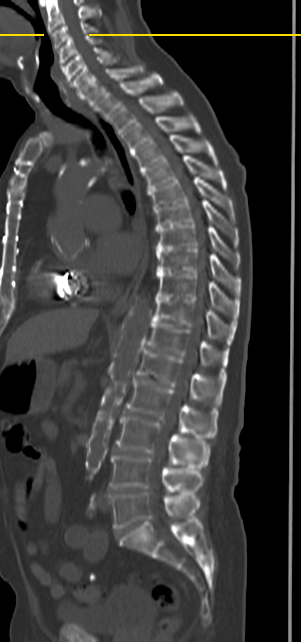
The yellow line on this side view shows where the following axial slice lies.
The line crosses the C3 vertebral body.
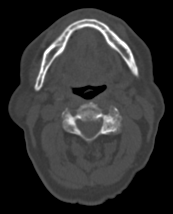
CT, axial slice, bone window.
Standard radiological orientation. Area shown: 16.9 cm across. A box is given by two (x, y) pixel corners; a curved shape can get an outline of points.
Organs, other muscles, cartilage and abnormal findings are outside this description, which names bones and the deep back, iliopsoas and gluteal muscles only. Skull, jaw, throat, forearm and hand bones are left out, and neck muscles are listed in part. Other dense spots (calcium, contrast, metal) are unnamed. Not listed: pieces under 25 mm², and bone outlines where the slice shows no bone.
C3 vertebra at (62, 102)-(121, 140). Part of C4: (114, 124)-(120, 131).